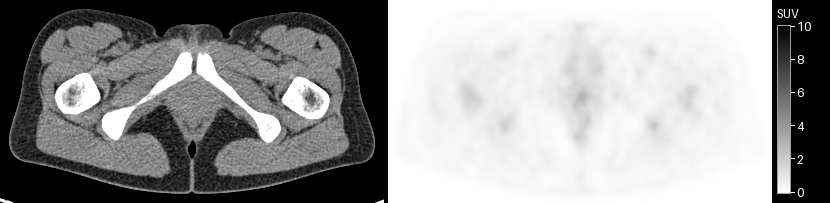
[18F]FDG PET/CT, transverse slice; CT on the left, PET in inverted gray scale on the right.
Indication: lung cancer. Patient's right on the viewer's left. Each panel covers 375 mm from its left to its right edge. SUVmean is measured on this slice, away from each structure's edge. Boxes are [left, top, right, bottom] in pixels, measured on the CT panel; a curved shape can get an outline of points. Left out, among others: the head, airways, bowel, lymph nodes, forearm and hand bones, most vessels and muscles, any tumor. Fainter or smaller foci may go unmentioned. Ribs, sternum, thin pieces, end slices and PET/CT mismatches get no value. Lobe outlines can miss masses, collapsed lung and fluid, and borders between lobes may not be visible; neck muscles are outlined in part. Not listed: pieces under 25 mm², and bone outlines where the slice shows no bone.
The slice passes through the pelvis.
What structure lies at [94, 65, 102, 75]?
Right iliopsoas muscle.
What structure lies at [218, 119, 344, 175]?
Left gluteus maximus, mean SUV 0.4.
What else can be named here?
Right femur: [55, 73, 100, 113]; mean SUV 1.1
Left femur: [281, 77, 328, 118]; mean SUV 1.0
Right gluteus maximus: [40, 115, 167, 174]; mean SUV 0.5
Left iliopsoas muscle: [280, 67, 290, 77]
Left ischium and pubis: outline 204,51 211,57 218,76 248,106 278,120 280,131 271,142 262,139 258,124 246,111 198,73 198,55; mean SUV 1.3
Right ischium and pubis: outline 182,52 189,52 191,71 139,103 126,118 122,133 117,139 112,139 103,129 104,115 134,106 146,97 155,84 170,73; mean SUV 1.2